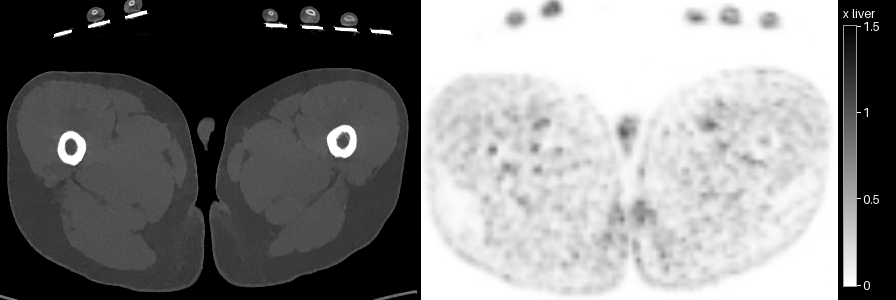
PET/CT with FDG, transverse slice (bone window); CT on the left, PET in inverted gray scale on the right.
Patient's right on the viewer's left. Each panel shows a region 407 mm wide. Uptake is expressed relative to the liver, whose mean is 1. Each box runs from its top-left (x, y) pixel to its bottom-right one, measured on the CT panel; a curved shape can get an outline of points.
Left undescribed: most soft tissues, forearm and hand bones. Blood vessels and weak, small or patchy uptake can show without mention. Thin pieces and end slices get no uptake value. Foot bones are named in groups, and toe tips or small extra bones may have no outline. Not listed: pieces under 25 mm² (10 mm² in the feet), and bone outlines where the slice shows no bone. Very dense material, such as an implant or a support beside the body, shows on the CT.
Thigh level.
| Structure | Location | Uptake |
|---|---|---|
| left gluteus maximus | (287, 192) to (341, 246) | mean uptake 0.2 times the liver's |
| right gluteus maximus | (63, 190) to (149, 265) | mean uptake 0.2 times the liver's |
| left femur | (326, 123) to (357, 158) | mean uptake 0.2 times the liver's |
| right femur | (57, 128) to (87, 165) | mean uptake 0.3 times the liver's |